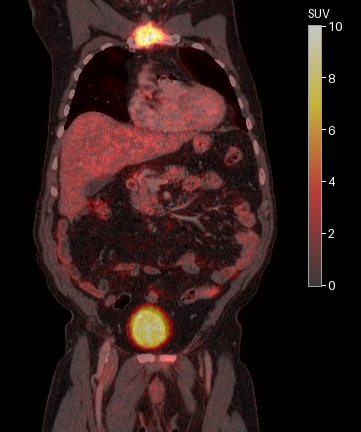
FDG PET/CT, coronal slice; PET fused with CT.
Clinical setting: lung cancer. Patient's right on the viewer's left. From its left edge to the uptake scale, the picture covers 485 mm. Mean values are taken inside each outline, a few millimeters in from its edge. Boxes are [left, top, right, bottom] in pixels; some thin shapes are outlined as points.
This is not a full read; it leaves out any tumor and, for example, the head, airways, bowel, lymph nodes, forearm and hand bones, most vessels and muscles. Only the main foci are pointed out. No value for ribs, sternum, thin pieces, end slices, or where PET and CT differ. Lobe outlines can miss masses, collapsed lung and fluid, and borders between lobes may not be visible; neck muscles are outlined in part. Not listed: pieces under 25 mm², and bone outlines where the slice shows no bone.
The plane lies in the front part of the trunk.
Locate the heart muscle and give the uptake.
At [176, 84, 225, 130]; mean SUV 1.9, below the liver.
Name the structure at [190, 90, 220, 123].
Left ventricle, mean SUV 2.1, similar to the liver.
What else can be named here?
Middle lobe of the right lung: [68, 79, 127, 119]; mean SUV 0.5, well below the liver
Left femoral artery: [205, 351, 211, 368]
Right femoral artery: [98, 341, 109, 370]; mean SUV 1.4, below the liver
Aorta: [139, 71, 147, 83]
Right ribs: [101, 43, 111, 48] and [84, 54, 91, 63] and [74, 68, 80, 79] and [69, 89, 73, 97] and [64, 104, 69, 115] and [57, 125, 62, 136] and [52, 157, 56, 168] and [51, 187, 56, 194]
Liver: [57, 111, 194, 215]; mean SUV 2.4
Portal or splenic vein: [146, 179, 167, 190] and [128, 149, 134, 153]
Pulmonary artery: [158, 75, 174, 81]
Left femoral vein: [199, 354, 201, 360]
Upper lobe of the right lung: [78, 47, 131, 80]; mean SUV 0.4, well below the liver
Right ventricle: [151, 80, 189, 133]; mean SUV 1.9, below the liver
Lower lobe of the right lung: [65, 119, 72, 128]
Gallbladder: [85, 174, 112, 195]; mean SUV 0.9, well below the liver
Left ribs: [193, 43, 203, 49] and [215, 59, 223, 67] and [229, 76, 234, 85] and [238, 98, 241, 107] and [246, 118, 251, 128] and [254, 140, 257, 152] and [259, 168, 264, 183]
Stomach with its contents: [193, 133, 211, 153]; mean SUV 2.3, similar to the liver
Upper lobe of the left lung: outline 182,48 193,48 208,54 223,69 237,99 239,113 245,121 245,130 238,125 235,118 235,108 227,100 226,96 211,85 201,83 186,66 179,53; mean SUV 0.4, well below the liver
Right femoral vein: [106, 348, 117, 370]; mean SUV 1.5, below the liver
Sternum: [135, 22, 172, 46]
Right pubic bone near the pubic tubercle: [137, 354, 153, 362]
Bladder: [133, 313, 164, 347]; SUV up to 9.7 here
Right atrium: [126, 89, 152, 128]; mean SUV 1.7, below the liver
Pancreas: [132, 179, 164, 216] and [148, 165, 188, 181]; mean SUV 1.9, below the liver
Left pubic bone near the pubic tubercle: [160, 354, 174, 361]
On PET there is increased uptake at [129, 304, 169, 347], in or next to the bladder (SUV up to 9.7 here).
Focal uptake at the edge of the sternum, at [131, 21, 164, 47]: SUV up to 9.8 here.